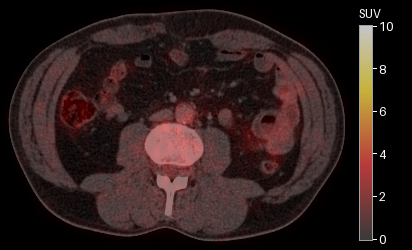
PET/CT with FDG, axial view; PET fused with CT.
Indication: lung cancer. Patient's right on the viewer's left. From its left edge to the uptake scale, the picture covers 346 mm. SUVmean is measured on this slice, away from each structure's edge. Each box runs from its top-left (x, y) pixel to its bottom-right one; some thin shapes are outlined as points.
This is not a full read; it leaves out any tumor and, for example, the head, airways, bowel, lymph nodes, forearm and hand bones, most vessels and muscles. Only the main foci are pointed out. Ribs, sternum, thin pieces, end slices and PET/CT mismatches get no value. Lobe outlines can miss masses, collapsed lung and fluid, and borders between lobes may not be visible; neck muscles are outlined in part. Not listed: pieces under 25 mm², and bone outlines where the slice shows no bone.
Abdomen.
[{"structure": "aorta", "location": "(175, 104) to (194, 122)", "uptake": "SUVmean about 1.8"}, {"structure": "inferior vena cava", "location": "(152, 109) to (171, 120)"}, {"structure": "left deep back muscles", "location": "(177, 184) to (243, 229)", "uptake": "SUVmean about 0.6"}, {"structure": "right deep back muscles", "location": "(100, 183) to (163, 223)", "uptake": "SUVmean about 0.8"}, {"structure": "left psoas", "location": "(203, 129) to (228, 172)", "uptake": "SUVmean about 0.8"}, {"structure": "right psoas", "location": "(118, 124) to (145, 168)", "uptake": "SUVmean about 0.9"}, {"structure": "vertebra", "location": "(144, 124) to (203, 165) and (157, 177) to (186, 214)", "uptake": "SUVmean about 2.1"}]